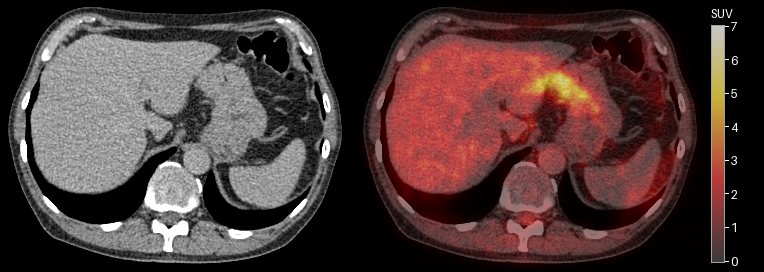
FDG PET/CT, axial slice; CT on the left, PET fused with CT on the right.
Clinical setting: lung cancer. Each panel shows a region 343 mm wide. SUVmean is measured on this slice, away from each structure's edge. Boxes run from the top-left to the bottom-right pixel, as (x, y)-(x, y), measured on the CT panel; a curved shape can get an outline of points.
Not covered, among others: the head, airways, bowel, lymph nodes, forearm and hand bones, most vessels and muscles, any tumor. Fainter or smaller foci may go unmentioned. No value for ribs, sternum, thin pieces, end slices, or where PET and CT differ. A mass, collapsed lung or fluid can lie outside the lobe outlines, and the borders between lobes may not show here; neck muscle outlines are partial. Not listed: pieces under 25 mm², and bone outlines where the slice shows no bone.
Lower chest and upper abdomen.
[{"structure": "liver", "location": "(30, 34)-(219, 193)", "uptake": "mean SUV 2.1"}, {"structure": "lower lobe of the left lung", "location": "outline (210, 174) (220, 199) (236, 211) (276, 211) (305, 196) (282, 219) (265, 227) (230, 227) (210, 213) (204, 200) (204, 186)", "uptake": "mean SUV 0.2"}, {"structure": "lower lobe of the right lung", "location": "outline (36, 84) (37, 91) (28, 114) (32, 162) (42, 179) (56, 191) (75, 195) (108, 194) (128, 184) (153, 157) (172, 149) (172, 153) (154, 167) (146, 181) (142, 200) (131, 213) (111, 222) (87, 222) (64, 213) (41, 190) (30, 166) (26, 140) (27, 106)", "uptake": "mean SUV 0.4"}, {"structure": "spleen", "location": "(229, 138)-(305, 208)", "uptake": "mean SUV 1.0"}, {"structure": "stomach with its contents", "location": "(196, 61)-(266, 160)", "uptake": "mean SUV 2.0; within 1 cm of its outline or inside it: SUV up to 5.9 here"}, {"structure": "aorta", "location": "(183, 147)-(209, 174)", "uptake": "mean SUV 1.5"}, {"structure": "IVC", "location": "(147, 123)-(157, 133)"}, {"structure": "portal or splenic vein", "location": "(141, 87)-(148, 100)"}, {"structure": "left paraspinal muscles", "location": "(175, 226)-(243, 253)", "uptake": "mean SUV 1.1"}, {"structure": "right paraspinal muscles", "location": "(104, 223)-(162, 250)", "uptake": "mean SUV 1.1"}, {"structure": "vertebrae (parts of two levels)", "location": "(161, 161)-(179, 165) and (146, 192)-(194, 211) and (180, 221)-(188, 234) and outline (158, 224) (163, 224) (167, 229) (180, 226) (185, 232) (185, 234) (175, 234) (172, 237) (171, 250) (169, 251) (164, 250) (166, 243) (164, 235) (159, 231) (155, 233) (153, 231)"}, {"structure": "right ribs", "location": "(43, 47)-(51, 59) and (23, 92)-(29, 106) and (21, 140)-(26, 160) and (43, 195)-(57, 211) and (101, 223)-(120, 230)"}, {"structure": "left ribs", "location": "(323, 94)-(329, 111) and (323, 140)-(328, 157) and (290, 198)-(306, 216) and (230, 231)-(251, 237)"}]